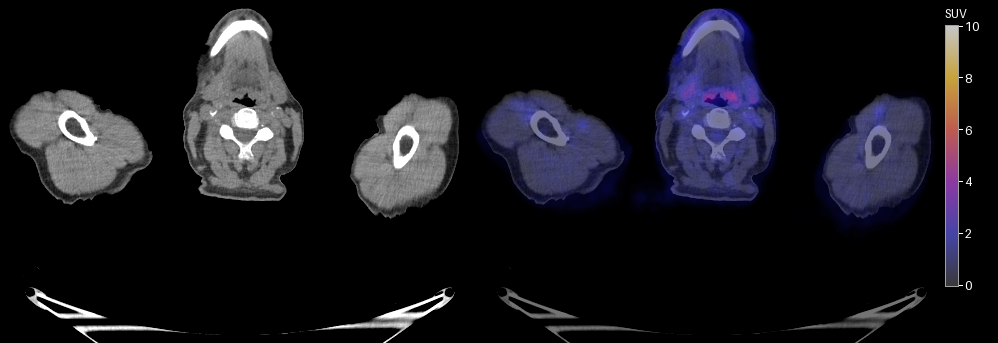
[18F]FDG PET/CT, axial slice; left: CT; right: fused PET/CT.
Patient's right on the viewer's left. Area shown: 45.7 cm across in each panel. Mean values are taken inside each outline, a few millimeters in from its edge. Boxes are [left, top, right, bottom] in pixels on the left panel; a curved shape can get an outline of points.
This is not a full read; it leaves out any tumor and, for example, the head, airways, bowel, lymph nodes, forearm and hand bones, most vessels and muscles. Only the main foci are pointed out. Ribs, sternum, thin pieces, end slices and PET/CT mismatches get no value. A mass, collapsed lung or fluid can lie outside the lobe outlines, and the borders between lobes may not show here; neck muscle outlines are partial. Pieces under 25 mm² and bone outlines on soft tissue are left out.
Level of the middle cervical spine.
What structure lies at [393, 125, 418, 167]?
Left humerus, SUVmean 0.7.
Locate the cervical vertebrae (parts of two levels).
At [236, 108, 255, 128] and [220, 125, 231, 135] and [258, 128, 271, 135] and outline 225,133 231,133 236,140 244,145 252,142 259,135 271,136 267,139 257,140 251,145 252,157 240,158 240,147 233,139 225,137.
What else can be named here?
Right humerus: [58, 110, 94, 145]; SUVmean 0.7
A focus of increased uptake lies at the level of the middle of the neck, left of the midline, in front of the spine, at [253, 92, 264, 100]; peak SUV 4.5 in this picture. A focus of increased uptake lies at the level of the middle of the neck, near the midline, in front of the spine, at [233, 95, 240, 100]; peak SUV 3.8 in this picture.